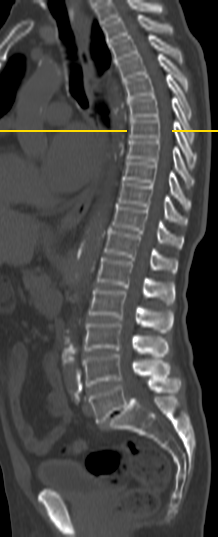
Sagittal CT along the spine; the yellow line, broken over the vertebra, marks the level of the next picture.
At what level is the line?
The line crosses the T7 vertebral body.
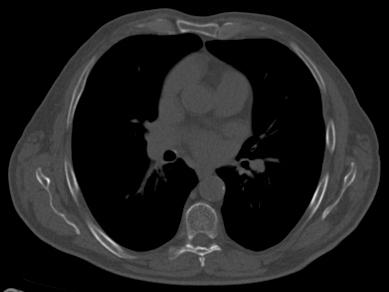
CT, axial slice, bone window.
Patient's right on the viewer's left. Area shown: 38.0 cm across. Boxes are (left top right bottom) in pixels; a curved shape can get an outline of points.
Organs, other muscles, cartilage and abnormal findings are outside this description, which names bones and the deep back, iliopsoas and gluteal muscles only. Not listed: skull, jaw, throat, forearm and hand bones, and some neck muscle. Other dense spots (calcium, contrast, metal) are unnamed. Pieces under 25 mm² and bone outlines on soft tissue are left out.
The part of T6 is at (199 258 203 265). The T7 vertebra is at (169 202 220 258). The left rib 5 is at (292 44 325 91). The left rib 6 is at (326 121 334 152). The left rib 7 is at outline 326,175 328,175 328,178 326,179 322,198 311,217 301,228 309,218 310,201. Right rib 5 at outline 93,58 94,60 89,65 85,84 75,104 71,123 67,128 67,116 73,92 82,72. Right rib 6 at (66 161 78 203). Right rib 7: outline 89,224 94,225 99,232 108,236 124,252 135,257 119,257 110,251 95,237. Sternum: (176 19 217 36). The left scapula is at (322 163 355 217). Right scapula: outline 38,169 50,181 49,191 53,206 77,227 78,233 51,207 48,192 36,178. Left paraspinal muscles: (207 255 246 271). Right paraspinal muscles at (156 253 197 272).